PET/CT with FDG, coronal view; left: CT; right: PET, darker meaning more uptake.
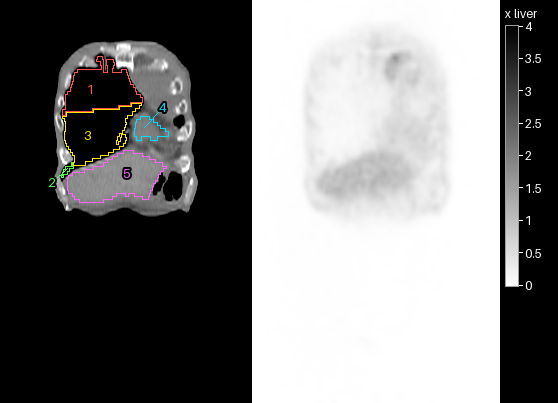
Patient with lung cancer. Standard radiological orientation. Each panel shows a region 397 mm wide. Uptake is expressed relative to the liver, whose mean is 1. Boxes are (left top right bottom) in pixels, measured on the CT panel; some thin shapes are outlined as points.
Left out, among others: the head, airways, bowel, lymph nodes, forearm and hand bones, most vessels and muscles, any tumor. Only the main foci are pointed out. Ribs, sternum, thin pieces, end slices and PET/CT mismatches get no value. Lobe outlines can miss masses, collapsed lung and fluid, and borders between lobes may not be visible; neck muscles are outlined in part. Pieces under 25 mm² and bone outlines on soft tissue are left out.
The plane lies in the front part of the trunk.
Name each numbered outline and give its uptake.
1: right upper lobe, mean uptake 0.1 times the liver's
2: right lower lobe
3: right middle lobe, mean uptake 0.1 times the liver's
4: right ventricle
5: liver, here 1.0 times the whole liver's mean
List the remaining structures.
Sternum: (114 44 134 71)
Right ribs: (65 75 70 86) and (59 97 64 105) and (56 116 62 127)
Left ribs: (172 81 181 93) and (177 103 186 111) and (183 125 191 136)
A focus of increased uptake lies in the chest, left of the midline, at (141 56 146 61); peak uptake 1.6 times the liver's mean.